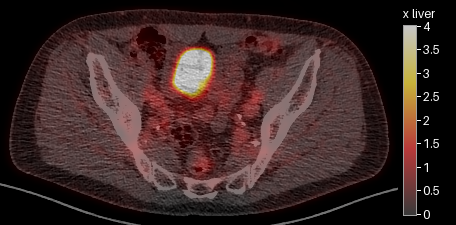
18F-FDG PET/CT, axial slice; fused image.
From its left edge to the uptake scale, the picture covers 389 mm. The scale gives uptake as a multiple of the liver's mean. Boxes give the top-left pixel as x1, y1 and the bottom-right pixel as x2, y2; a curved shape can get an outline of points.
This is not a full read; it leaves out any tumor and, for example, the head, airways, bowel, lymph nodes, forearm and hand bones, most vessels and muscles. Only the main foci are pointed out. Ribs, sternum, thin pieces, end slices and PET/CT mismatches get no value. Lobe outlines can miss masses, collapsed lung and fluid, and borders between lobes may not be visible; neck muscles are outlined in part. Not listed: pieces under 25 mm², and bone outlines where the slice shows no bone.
Pelvic level.
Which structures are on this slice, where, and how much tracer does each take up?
Anatomy and uptake:
Left iliac artery: x1=251 y1=89 x2=257 y2=99
Right iliac artery: x1=150 y1=84 x2=155 y2=95
Left iliac vein: x1=244 y1=98 x2=258 y2=117
Right iliac vein: x1=150 y1=93 x2=161 y2=106
Left gluteus maximus: outline 351,141 357,143 357,154 340,171 296,183 261,199 250,199 251,190 273,177 285,164; mean uptake 0.2 times the liver's
Right gluteus maximus: outline 41,129 112,158 147,181 157,192 157,199 142,199 118,186 51,162 42,152; mean uptake 0.2 times the liver's
Left gluteus medius: x1=287 y1=60 x2=360 y2=154; mean uptake 0.2 times the liver's
Right gluteus medius: outline 59,55 66,60 67,82 76,103 105,137 118,144 120,151 83,139 67,139 42,128 39,106 48,66 54,56; mean uptake 0.3 times the liver's
Left gluteus minimus: outline 327,58 337,60 329,100 315,119 296,128 293,125 296,118 315,99 319,70; mean uptake 0.3 times the liver's
Right gluteus minimus: outline 74,49 83,56 87,86 109,118 110,129 94,119 74,89 70,69; mean uptake 0.3 times the liver's
Left iliopsoas: x1=254 y1=43 x2=314 y2=105; mean uptake 0.3 times the liver's
Right iliopsoas: x1=90 y1=36 x2=149 y2=103; mean uptake 0.3 times the liver's
Left ilium: outline 318,49 320,60 312,99 290,124 263,172 251,185 251,166 259,154 256,143 261,140 264,116 295,85 305,61; mean uptake 0.3 times the liver's
Right ilium: outline 90,52 106,61 113,82 140,113 138,142 150,161 150,169 144,176 133,153 117,134 110,116 93,97 87,63; mean uptake 0.4 times the liver's
Sacrum: x1=184 y1=166 x2=250 y2=199 and x1=151 y1=163 x2=175 y2=189; mean uptake 0.3 times the liver's
There is increased uptake at x1=172 y1=48 x2=212 y2=96 (peak above 4 times the liver's mean, the top of the scale).